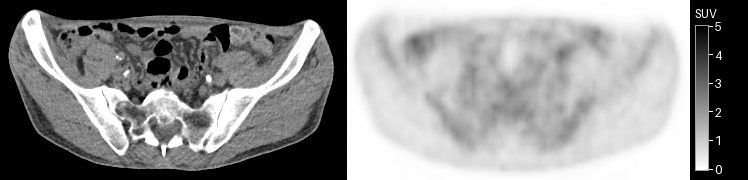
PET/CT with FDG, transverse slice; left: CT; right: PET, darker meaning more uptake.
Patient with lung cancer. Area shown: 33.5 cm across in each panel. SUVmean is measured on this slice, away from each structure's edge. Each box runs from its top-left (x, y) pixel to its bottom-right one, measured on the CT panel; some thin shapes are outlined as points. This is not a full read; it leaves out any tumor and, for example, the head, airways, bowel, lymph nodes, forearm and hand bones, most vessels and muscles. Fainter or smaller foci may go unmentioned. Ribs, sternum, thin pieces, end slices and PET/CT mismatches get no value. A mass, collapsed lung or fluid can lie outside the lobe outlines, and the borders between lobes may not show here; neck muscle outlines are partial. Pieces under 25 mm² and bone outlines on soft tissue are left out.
Pelvis.
Structures:
Right iliac artery: (116, 52) to (124, 60)
Left iliac vein: (212, 72) to (225, 85)
Right iliac vein: (112, 66) to (122, 79)
Left paraspinal muscles: (169, 147) to (196, 165); mean SUV 0.6
Right paraspinal muscles: (131, 143) to (158, 163); mean SUV 0.8
Left gluteus maximus: outline (297, 115) (302, 115) (304, 120) (290, 133) (248, 146) (225, 159) (216, 159) (220, 150) (240, 134); mean SUV 0.6
Right gluteus maximus: outline (49, 115) (98, 135) (108, 153) (94, 153) (63, 136) (49, 122); mean SUV 0.5
Left gluteus medius: outline (320, 57) (328, 63) (327, 79) (310, 102) (293, 111) (242, 126) (246, 117) (263, 101) (302, 80); mean SUV 0.6
Right gluteus medius: outline (19, 57) (78, 104) (90, 123) (74, 122) (43, 108) (15, 69) (15, 58); mean SUV 0.6
Left gluteus minimus: outline (311, 58) (315, 58) (315, 63) (302, 79) (275, 94) (269, 94) (271, 90) (290, 80)
Right gluteus minimus: (25, 50) to (50, 77)
Left iliopsoas muscle: (220, 50) to (287, 86) and (288, 37) to (298, 49); mean SUV 0.9
Right iliopsoas muscle: (52, 43) to (115, 86); mean SUV 0.9
Left iliac bone: outline (306, 21) (316, 23) (319, 31) (298, 71) (260, 96) (228, 139) (213, 151) (208, 151) (206, 144) (214, 133) (228, 92) (261, 86) (270, 80) (282, 68); mean SUV 1.6
Right iliac bone: outline (31, 10) (39, 13) (42, 32) (59, 68) (85, 89) (104, 89) (101, 92) (105, 105) (121, 124) (127, 140) (124, 153) (117, 153) (106, 142) (74, 92) (52, 76) (34, 56) (22, 26) (23, 18); mean SUV 1.5
Sacrum: (105, 89) to (224, 151) and (162, 135) to (182, 156); mean SUV 1.8